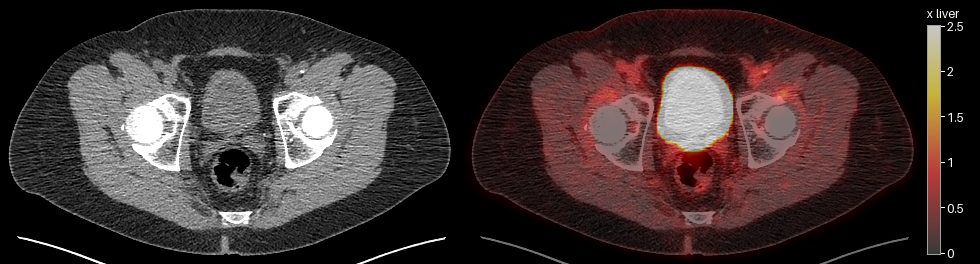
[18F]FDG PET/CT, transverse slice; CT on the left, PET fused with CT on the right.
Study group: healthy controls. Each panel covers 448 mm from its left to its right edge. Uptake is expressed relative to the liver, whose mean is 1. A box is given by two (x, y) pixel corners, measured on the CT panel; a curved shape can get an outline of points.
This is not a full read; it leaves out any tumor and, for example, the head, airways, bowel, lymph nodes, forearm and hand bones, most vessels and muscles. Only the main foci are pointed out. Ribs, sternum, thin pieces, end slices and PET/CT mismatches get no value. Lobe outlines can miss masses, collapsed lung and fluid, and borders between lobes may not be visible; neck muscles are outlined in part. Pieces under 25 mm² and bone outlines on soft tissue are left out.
The slice passes through the pelvis.
On this slice:
- Urinary bladder: (202, 70)-(259, 132); peak over 2.5 x liver, where the scale ends
- Left external iliac or femoral artery: (297, 61)-(309, 72)
- Right external iliac or femoral artery: (153, 59)-(164, 71)
- Left external iliac or femoral vein: (284, 67)-(298, 84)
- Right external iliac or femoral vein: (164, 65)-(176, 83)
- Left gluteus maximus: outline (377, 145) (381, 145) (378, 168) (360, 188) (281, 225) (259, 223) (259, 216) (288, 193) (313, 179) (344, 169); mean uptake 0.3 times the liver's
- Right gluteus maximus: outline (85, 149) (110, 169) (150, 179) (176, 190) (203, 210) (209, 216) (209, 223) (204, 228) (188, 228) (108, 194) (91, 180) (85, 166); mean uptake 0.3 times the liver's
- Left gluteus medius: (334, 85)-(389, 168); mean uptake 0.3 times the liver's
- Right gluteus medius: (70, 85)-(124, 169); mean uptake 0.3 times the liver's
- Left gluteus minimus: outline (348, 87) (353, 87) (352, 126) (341, 148) (332, 157) (327, 157) (328, 147) (344, 123) (347, 103) (345, 90); mean uptake 0.4 times the liver's
- Right gluteus minimus: outline (110, 113) (115, 115) (119, 129) (129, 142) (130, 148) (138, 153) (141, 160) (130, 157) (120, 149) (107, 123)
- Left iliopsoas: (294, 59)-(343, 94); mean uptake 0.4 times the liver's
- Right iliopsoas: (123, 61)-(161, 94); mean uptake 0.4 times the liver's
- Left ilium and acetabulum: (273, 92)-(336, 168); mean uptake 0.2 times the liver's
- Right ilium and acetabulum: (134, 93)-(190, 171); mean uptake 0.3 times the liver's
- Coccyx or lowest sacrum: (219, 212)-(252, 223)
- Left femur: (301, 107)-(335, 137); mean uptake 0.1 times the liver's
- Right femur: (123, 103)-(164, 143); mean uptake 0.1 times the liver's
Increased uptake in or close to the urinary bladder lies at (194, 67)-(269, 151); peak over 2.5 x liver, where the scale ends. The bladder's area of uptake on PET is larger than its outline on the CT.